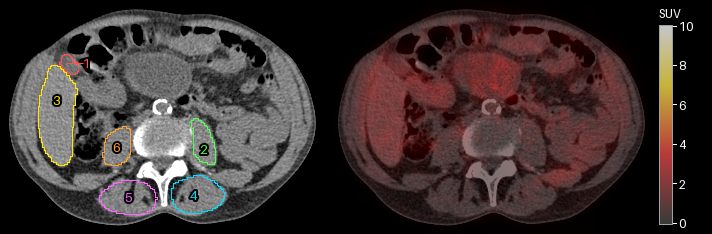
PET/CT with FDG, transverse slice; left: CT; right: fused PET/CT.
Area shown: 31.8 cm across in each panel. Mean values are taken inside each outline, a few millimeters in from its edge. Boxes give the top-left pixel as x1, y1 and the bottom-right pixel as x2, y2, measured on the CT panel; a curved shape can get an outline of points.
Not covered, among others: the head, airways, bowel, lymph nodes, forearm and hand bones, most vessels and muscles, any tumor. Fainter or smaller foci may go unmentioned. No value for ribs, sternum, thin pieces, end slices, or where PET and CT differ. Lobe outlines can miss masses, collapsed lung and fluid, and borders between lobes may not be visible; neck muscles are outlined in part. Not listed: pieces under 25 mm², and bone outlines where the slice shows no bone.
Abdominal level.
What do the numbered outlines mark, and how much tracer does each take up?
1: gallbladder
2: left psoas muscle, mean SUV 0.7
3: liver, mean SUV 1.6
4: left paraspinal muscles, mean SUV 0.6
5: right paraspinal muscles, mean SUV 0.5
6: right psoas muscle, mean SUV 0.8
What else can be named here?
Aorta: x1=158 y1=102 x2=166 y2=110
Vertebrae (parts of two levels): x1=133 y1=128 x2=143 y2=154 and x1=167 y1=145 x2=184 y2=156 and x1=173 y1=160 x2=186 y2=174 and x1=138 y1=162 x2=150 y2=178 and outline 171,166 177,168 180,174 173,176 167,183 166,205 162,205 158,183 144,176 144,171 152,168 161,177